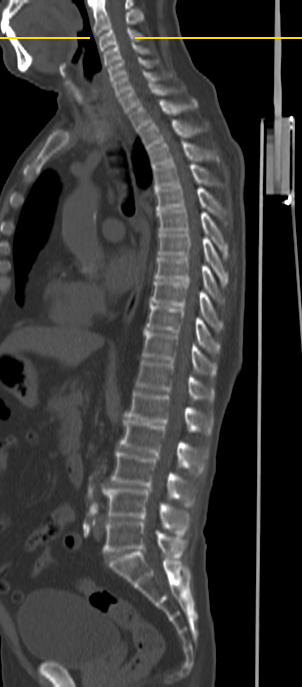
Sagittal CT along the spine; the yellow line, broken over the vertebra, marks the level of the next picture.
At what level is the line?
The line crosses the C3 vertebral body.
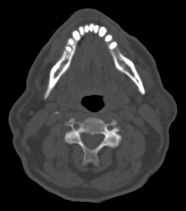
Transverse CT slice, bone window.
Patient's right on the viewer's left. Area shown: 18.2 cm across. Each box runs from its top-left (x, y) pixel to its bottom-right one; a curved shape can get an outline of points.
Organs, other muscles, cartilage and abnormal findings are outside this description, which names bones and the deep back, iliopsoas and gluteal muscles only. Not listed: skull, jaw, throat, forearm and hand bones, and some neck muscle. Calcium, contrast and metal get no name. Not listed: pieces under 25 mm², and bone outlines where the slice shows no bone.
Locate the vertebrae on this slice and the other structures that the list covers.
The C3 vertebra is at (65, 118) to (120, 164).